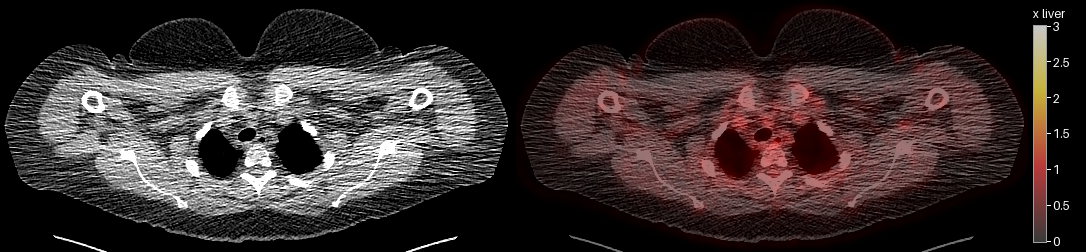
PET/CT with FDG, transverse slice; left: CT; right: fused PET/CT.
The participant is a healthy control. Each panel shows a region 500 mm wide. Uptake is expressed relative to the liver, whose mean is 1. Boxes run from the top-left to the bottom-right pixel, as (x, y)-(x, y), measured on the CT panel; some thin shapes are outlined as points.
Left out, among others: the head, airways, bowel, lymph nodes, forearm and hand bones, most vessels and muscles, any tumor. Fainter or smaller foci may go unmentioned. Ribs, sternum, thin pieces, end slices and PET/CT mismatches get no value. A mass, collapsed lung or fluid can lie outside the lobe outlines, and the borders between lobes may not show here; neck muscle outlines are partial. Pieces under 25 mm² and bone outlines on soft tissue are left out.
Lower neck and top of the chest.
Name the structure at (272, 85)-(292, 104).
Left clavicle, mean uptake 0.5 times the liver's.
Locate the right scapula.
Outline (122, 149) (133, 151) (138, 168) (145, 179) (161, 191) (176, 196) (185, 205) (179, 206) (171, 195) (159, 191) (145, 182) (134, 164) (122, 159) (120, 153).
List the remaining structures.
Right deep back muscles: (228, 181)-(254, 203); mean uptake 0.4 times the liver's
Left upper lobe: (279, 126)-(311, 171); mean uptake 0.3 times the liver's
Right humerus: (81, 91)-(104, 113); mean uptake 0.4 times the liver's
Left scapula: outline (395, 139) (398, 141) (393, 152) (379, 160) (364, 183) (348, 191) (336, 205) (333, 204) (341, 194) (369, 175) (382, 142)
Left ribs: (301, 120)-(316, 133) and (324, 152)-(336, 170) and (286, 176)-(307, 187)
Right upper lobe: (202, 133)-(240, 175); mean uptake 0.3 times the liver's
Vertebra: (244, 147)-(270, 167) and (241, 172)-(274, 194); mean uptake 0.8 times the liver's
Left humerus: (409, 87)-(432, 109); mean uptake 0.4 times the liver's
Right ribs: (197, 121)-(211, 137) and (186, 160)-(199, 176)
Right clavicle: (222, 87)-(240, 108); mean uptake 0.5 times the liver's
Left deep back muscles: (263, 181)-(288, 203); mean uptake 0.3 times the liver's